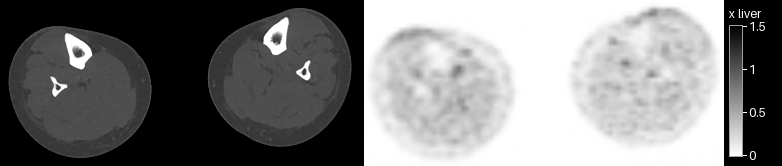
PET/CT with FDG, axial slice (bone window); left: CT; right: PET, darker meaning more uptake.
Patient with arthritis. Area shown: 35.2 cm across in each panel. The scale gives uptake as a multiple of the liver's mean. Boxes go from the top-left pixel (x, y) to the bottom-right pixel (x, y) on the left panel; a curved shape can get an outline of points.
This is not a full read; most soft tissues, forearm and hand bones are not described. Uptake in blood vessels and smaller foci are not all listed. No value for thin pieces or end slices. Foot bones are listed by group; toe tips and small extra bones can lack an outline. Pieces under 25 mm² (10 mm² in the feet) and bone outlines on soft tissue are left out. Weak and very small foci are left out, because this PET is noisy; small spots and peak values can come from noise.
Lower legs.
Outlined structures:
- Left fibula: (296, 61) to (311, 80)
- Right fibula: (51, 76) to (66, 97)
- Left tibia: (264, 17) to (289, 55); mean uptake 0.1 times the liver's
- Right tibia: (64, 32) to (91, 71); mean uptake 0.1 times the liver's